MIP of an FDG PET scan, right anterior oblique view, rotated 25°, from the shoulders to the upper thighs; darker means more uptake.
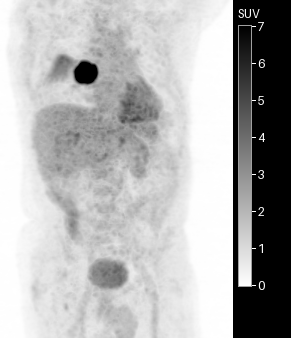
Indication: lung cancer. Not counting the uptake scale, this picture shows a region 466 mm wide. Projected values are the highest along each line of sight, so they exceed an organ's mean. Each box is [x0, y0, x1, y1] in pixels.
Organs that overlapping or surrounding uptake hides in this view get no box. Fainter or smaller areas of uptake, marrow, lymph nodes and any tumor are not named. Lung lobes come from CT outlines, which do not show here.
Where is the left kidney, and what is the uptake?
At [112, 127, 155, 185]; peak SUV 4.3 in this picture.
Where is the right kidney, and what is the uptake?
At [45, 122, 87, 185]; peak SUV 4.4 in this picture.
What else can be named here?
Urinary bladder: [88, 259, 128, 290]; peak SUV 4.3 in this picture
Heart: [88, 73, 166, 125]; peak above SUV 7, the top of the scale
Liver: [31, 104, 144, 188]; projected value about SUV 2.5
Focal uptake in the chest, right of the midline, at [72, 59, 99, 86]: peak above SUV 7, the top of the scale. There is a focus of increased uptake in the chest, right of the midline (peak SUV 4.3 in this picture), at [50, 55, 74, 77].